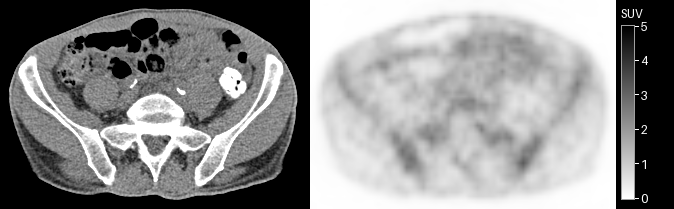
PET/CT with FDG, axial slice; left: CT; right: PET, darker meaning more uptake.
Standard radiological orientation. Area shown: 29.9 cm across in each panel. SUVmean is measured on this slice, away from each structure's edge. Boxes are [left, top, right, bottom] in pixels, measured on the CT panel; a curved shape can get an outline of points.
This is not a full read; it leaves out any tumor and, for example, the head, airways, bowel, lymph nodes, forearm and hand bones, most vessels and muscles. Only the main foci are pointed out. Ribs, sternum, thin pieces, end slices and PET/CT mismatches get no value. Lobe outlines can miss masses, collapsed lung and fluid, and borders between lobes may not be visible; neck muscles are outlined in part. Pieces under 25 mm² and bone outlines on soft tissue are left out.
Pelvis.
Outlined structures:
Left iliac artery: [176, 82, 187, 95]
Right iliac artery: [123, 78, 136, 88]
Left iliac vein: [165, 85, 190, 111]
Right iliac vein: [119, 90, 133, 106]
Left deep back muscles: [160, 158, 190, 192]; SUVmean 0.9
Right deep back muscles: [117, 158, 149, 192]; SUVmean 0.7
Left gluteus maximus: [225, 170, 241, 177]
Right gluteus maximus: [57, 161, 90, 180]; SUVmean 0.7
Left gluteus medius: [228, 89, 290, 165]; SUVmean 0.8
Right gluteus medius: outline 17,98 32,102 69,133 84,152 84,160 71,160 40,141 20,117; SUVmean 0.8
Left psoas: [188, 75, 219, 114]; SUVmean 0.9
Left iliacus: outline 259,76 261,88 249,111 227,128 216,131 211,128 211,122 241,98; SUVmean 1.1
Right psoas: [83, 75, 118, 109]; SUVmean 1.1
Right iliacus: outline 45,79 50,79 80,109 90,110 98,121 95,124 80,123 66,114 46,89; SUVmean 1.1
Left ilium: outline 266,54 273,54 282,63 282,74 273,100 234,138 222,169 203,185 197,185 195,169 214,138 236,126 258,99 263,88; SUVmean 2.0
Right ilium: outline 29,55 36,57 42,87 54,105 69,120 96,131 114,167 110,185 89,166 82,143 68,127 29,96 19,74 20,66; SUVmean 1.9
Sacrum: outline 174,120 208,135 210,142 197,149 183,151 179,146 172,149 160,166 156,180 140,159 136,143 121,149 100,136 106,127 134,121 163,123; SUVmean 2.0
Vertebra: [128, 95, 182, 119]; SUVmean 2.1